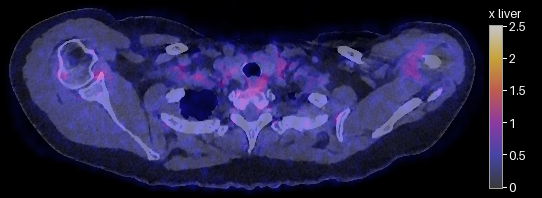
FDG PET/CT, axial view; PET fused with CT.
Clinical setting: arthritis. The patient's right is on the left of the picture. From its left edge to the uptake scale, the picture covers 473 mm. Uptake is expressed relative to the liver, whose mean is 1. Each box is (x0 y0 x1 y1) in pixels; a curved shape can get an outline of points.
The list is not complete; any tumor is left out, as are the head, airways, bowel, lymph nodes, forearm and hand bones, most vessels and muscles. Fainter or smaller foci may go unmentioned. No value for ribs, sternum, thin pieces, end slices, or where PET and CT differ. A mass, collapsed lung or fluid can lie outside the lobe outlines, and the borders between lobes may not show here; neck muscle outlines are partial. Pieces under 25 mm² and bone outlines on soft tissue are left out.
The slice passes through the thoracic inlet.
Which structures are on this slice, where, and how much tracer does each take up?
The left upper lobe is at (286 89 300 100) and (298 101 305 108). Right upper lobe: (175 88 217 122). The left thyroid lobe is at (249 57 274 76). The right thyroid lobe is at (228 57 248 79). Left deep back muscles, (257 129 284 152), mean uptake 0.4 times the liver's. Right deep back muscles (214 129 246 152): mean uptake 0.3 times the liver's. Left clavicle: (334 43 359 61). The right clavicle is at (168 42 191 53). Left humerus (412 42 445 79): mean uptake 0.2 times the liver's. The right humerus is at (57 38 95 88), mean uptake 0.4 times the liver's. Left scapula at outline 410,100 419,102 413,110 395,120 388,133 377,139 371,139 371,135 397,108 and (338 118 346 142). The right scapula is at outline 99,72 104,78 116,120 141,140 156,159 149,159 139,144 117,127 101,105 83,99 79,89, mean uptake 0.5 times the liver's. The vertebrae (parts of two levels) are at (234 89 267 109) and outline 267,115 270,115 270,120 258,130 252,146 245,130 231,120 231,116 241,116 247,123 255,123 259,116 and (271 121 284 132) and (217 124 229 135), mean uptake 0.7 times the liver's. Right ribs: (165 87 184 102) and (159 113 220 132). Left ribs at (310 92 327 105) and (280 115 329 129).